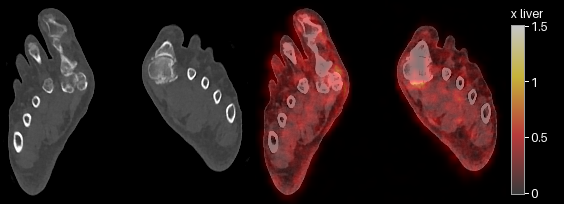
FDG PET/CT, axial slice (bone window); left: CT; right: fused PET/CT.
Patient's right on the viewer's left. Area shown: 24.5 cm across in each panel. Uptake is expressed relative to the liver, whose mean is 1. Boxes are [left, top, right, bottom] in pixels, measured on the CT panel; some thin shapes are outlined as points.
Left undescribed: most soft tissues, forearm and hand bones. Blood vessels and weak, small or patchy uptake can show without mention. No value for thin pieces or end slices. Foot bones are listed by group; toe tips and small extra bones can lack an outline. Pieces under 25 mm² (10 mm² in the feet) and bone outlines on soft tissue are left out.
Ankle or foot level.
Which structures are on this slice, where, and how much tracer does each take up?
[{"structure": "left metatarsal bones", "location": "[149, 56, 177, 82] and [226, 101, 235, 123] and [213, 87, 220, 103] and [187, 66, 196, 78] and [201, 75, 209, 88]", "uptake": "mean uptake 0.2 times the liver's"}, {"structure": "right metatarsal bones", "location": "[61, 70, 86, 92] and [14, 129, 22, 152] and [43, 76, 53, 92] and [23, 110, 31, 126] and [32, 93, 40, 106]", "uptake": "mean uptake 0.4 times the liver's"}, {"structure": "left toe bones", "location": "[155, 36, 174, 57]"}, {"structure": "right toe bones", "location": "[46, 17, 77, 71] and [29, 41, 42, 65]", "uptake": "mean uptake 0.2 times the liver's"}]